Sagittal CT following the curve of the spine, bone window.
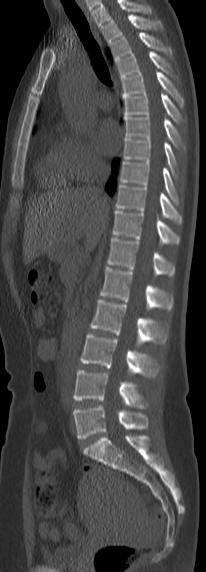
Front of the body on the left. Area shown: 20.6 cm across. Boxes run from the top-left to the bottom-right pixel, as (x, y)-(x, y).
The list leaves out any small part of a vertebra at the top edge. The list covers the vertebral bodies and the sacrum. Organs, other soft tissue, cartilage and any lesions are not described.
The vertebral bodies shown are:
- T1: (94, 7)-(107, 22)
- T2: (102, 23)-(119, 39)
- T3: (111, 39)-(130, 55)
- T4: (117, 56)-(137, 74)
- T5: (122, 75)-(143, 94)
- T6: (125, 96)-(147, 114)
- T7: (126, 117)-(149, 135)
- T8: (123, 141)-(149, 158)
- T9: (120, 162)-(148, 183)
- T10: (117, 185)-(145, 209)
- T11: (113, 211)-(143, 236)
- T12: (108, 239)-(138, 266)
- L1: (103, 270)-(132, 298)
- L2: (92, 302)-(125, 331)
- L3: (81, 335)-(115, 365)
- L4: (75, 372)-(106, 398)
- L5: (74, 408)-(104, 437)
- Sacrum and coccyx: (83, 434)-(184, 562)